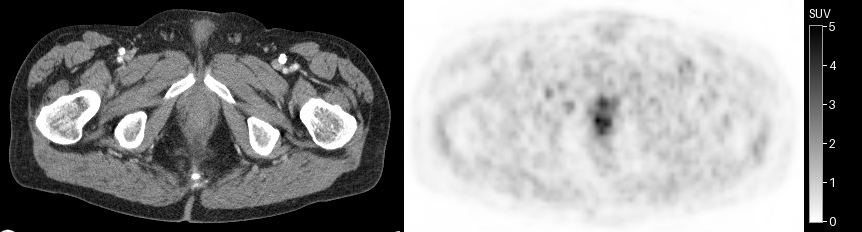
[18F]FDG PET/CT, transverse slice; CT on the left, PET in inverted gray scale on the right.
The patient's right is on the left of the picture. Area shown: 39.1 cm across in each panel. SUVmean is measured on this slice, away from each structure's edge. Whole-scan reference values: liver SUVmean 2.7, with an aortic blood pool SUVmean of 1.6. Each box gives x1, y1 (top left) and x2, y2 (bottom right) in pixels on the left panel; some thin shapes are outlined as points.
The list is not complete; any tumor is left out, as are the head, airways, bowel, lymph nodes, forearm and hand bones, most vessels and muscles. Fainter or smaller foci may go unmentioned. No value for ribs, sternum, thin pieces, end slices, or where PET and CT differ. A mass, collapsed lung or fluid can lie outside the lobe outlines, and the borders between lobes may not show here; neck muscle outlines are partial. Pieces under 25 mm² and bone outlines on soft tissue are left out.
Pelvic level.
| Structure | Location | Uptake |
|---|---|---|
| left gluteus maximus | x1=207 y1=155 x2=354 y2=208 | SUVmean 0.8 |
| right gluteus maximus | x1=37 y1=145 x2=177 y2=204 | SUVmean 0.8 |
| left iliopsoas | x1=296 y1=81 x2=314 y2=100 | SUVmean 1.0 |
| right iliopsoas | x1=82 y1=62 x2=107 y2=86 | SUVmean 0.9 |
| left ischium | x1=247 y1=118 x2=278 y2=155 | SUVmean 0.9 |
| left pubic bone | outline 207,72 229,90 235,104 225,103 215,92 211,91 204,80 | SUVmean 1.1 |
| right ischium | x1=114 y1=112 x2=146 y2=147 | SUVmean 0.7 |
| right pubic bone | x1=164 y1=75 x2=193 y2=98 | - |
| coccyx or lowest sacrum | x1=191 y1=173 x2=201 y2=186 | - |
| left femur | x1=300 y1=98 x2=357 y2=149 | SUVmean 0.6 |
| right femur | x1=36 y1=89 x2=100 y2=144 | SUVmean 0.6 |